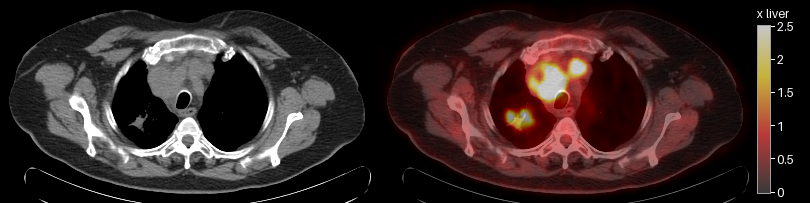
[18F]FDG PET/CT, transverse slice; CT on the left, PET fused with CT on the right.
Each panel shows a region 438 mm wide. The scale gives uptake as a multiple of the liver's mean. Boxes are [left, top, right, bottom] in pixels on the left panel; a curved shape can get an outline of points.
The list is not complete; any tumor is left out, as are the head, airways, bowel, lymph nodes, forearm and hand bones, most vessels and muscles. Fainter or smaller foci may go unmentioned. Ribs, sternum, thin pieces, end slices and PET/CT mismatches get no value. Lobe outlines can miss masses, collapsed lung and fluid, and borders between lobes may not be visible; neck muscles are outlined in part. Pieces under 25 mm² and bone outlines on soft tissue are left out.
Thoracic level.
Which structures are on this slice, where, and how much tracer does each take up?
| Structure | Location | Uptake |
|---|---|---|
| left upper lobe | [200, 55, 267, 150] and [200, 108, 210, 118] | mean uptake 0.2 times the liver's |
| right upper lobe | [113, 61, 177, 147] | mean uptake 0.3 times the liver's |
| left deep back muscles | [191, 153, 213, 167] | - |
| right deep back muscles | [159, 153, 182, 167] | mean uptake 0.3 times the liver's |
| right clavicle | [166, 54, 172, 59] | - |
| left scapula | outline 294,112 299,112 301,117 288,126 278,145 278,163 274,165 267,155 253,159 252,162 243,161 247,156 254,157 270,148 282,135 288,115 | - |
| right scapula | outline 76,94 84,99 95,125 122,148 125,156 113,150 110,143 100,136 91,140 94,154 87,152 89,142 83,127 83,116 69,103 69,99 | mean uptake 0.6 times the liver's |
| sternum | [167, 34, 213, 52] | - |
| vertebrae (parts of two levels) | [178, 118, 198, 133] and outline 182,132 195,133 198,141 211,156 208,157 199,150 175,150 168,155 163,155 164,150 172,145 and [182, 151, 191, 168] | - |
| right ribs | [142, 53, 155, 63] and [114, 63, 127, 86] and [107, 108, 116, 130] and outline 173,135 173,141 159,153 139,155 132,151 132,149 150,150 156,148 169,140 | - |
| left ribs | [226, 48, 233, 57] and [244, 52, 259, 75] and [263, 101, 273, 129] and outline 201,136 216,149 223,152 238,152 250,148 237,157 215,156 202,142 | - |
Increased uptake in the chest, near the midline covers [151, 58, 208, 102] (peak above 2.5 times the liver's mean, the top of the scale). A focus of increased uptake lies in the right lung field, in or next to the right upper lobe, at [128, 109, 155, 127]; peak above 2.5 times the liver's mean, the top of the scale.